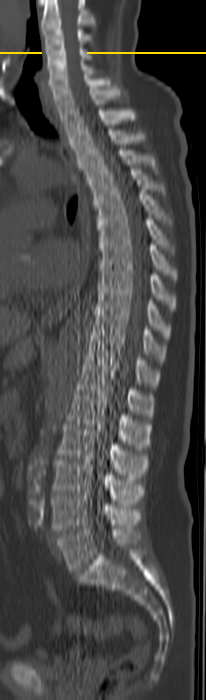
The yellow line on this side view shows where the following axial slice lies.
The line crosses the C4 vertebral body.
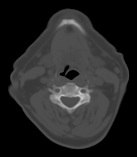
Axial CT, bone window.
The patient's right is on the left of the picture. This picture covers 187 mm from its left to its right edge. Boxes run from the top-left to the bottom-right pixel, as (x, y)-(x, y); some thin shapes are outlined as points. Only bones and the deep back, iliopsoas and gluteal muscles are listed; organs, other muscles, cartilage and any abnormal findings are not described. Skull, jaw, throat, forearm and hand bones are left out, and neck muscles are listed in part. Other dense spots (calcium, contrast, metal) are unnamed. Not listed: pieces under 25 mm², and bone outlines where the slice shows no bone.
[{"structure": "C4 vertebra", "location": "(49, 83)-(92, 113)"}]